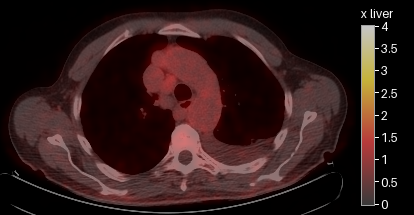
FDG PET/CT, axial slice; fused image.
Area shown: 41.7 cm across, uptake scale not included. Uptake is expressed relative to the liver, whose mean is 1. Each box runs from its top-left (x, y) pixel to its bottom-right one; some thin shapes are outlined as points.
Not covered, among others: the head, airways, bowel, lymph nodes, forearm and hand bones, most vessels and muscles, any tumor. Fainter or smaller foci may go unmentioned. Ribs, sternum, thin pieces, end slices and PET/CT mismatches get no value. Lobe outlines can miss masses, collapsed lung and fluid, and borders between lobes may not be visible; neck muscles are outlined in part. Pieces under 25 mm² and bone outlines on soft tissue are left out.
Chest.
Anatomy and uptake:
- Right lower lobe: outline (169, 136) (166, 152) (154, 165) (137, 173) (119, 170) (148, 156)
- Left upper lobe: (178, 38) to (283, 138); mean uptake 0.2 times the liver's
- Right upper lobe: (81, 35) to (173, 169); mean uptake 0.2 times the liver's
- Aorta: (164, 48) to (222, 130); mean uptake 0.8 times the liver's
- Left deep back muscles: (189, 170) to (215, 187); mean uptake 0.4 times the liver's
- Right deep back muscles: (155, 171) to (180, 188); mean uptake 0.4 times the liver's
- Left scapula: outline (308, 111) (314, 112) (315, 116) (303, 127) (299, 147) (280, 168) (280, 178) (262, 178) (251, 185) (251, 182) (260, 176) (274, 172) (292, 153) (300, 139) (304, 114)
- Right scapula: outline (54, 135) (59, 135) (62, 138) (69, 152) (70, 159) (80, 169) (98, 177) (104, 185) (114, 189) (124, 190) (125, 192) (103, 193) (97, 181) (79, 172) (69, 162) (68, 153) (63, 147) (53, 144) (48, 140) (49, 137)
- Sternum: (160, 24) to (197, 37)
- Vertebrae (parts of two levels): (174, 125) to (198, 140) and outline (173, 136) (185, 136) (193, 140) (196, 156) (212, 166) (216, 173) (195, 167) (190, 171) (168, 169) (156, 175) (158, 169) (174, 158) and (181, 180) to (185, 189)
- Right ribs: (104, 32) to (126, 54) and (74, 98) to (80, 119) and (78, 136) to (90, 153) and (154, 146) to (173, 169) and (98, 164) to (126, 181)
- Left ribs: (237, 37) to (265, 63) and (285, 94) to (291, 114) and (274, 129) to (286, 148) and outline (198, 144) (209, 157) (225, 166) (241, 166) (261, 158) (265, 161) (253, 171) (221, 171) (196, 151)